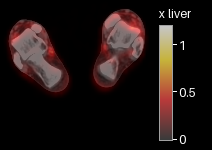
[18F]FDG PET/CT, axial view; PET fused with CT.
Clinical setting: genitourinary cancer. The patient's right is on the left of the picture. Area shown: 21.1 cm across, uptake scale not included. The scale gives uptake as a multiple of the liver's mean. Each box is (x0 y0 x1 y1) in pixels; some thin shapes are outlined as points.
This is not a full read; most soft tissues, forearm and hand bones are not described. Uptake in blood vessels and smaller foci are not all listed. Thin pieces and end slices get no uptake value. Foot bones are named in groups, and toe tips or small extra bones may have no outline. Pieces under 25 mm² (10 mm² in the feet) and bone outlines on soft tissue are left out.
Ankle or foot level.
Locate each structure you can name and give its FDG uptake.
[{"structure": "left fibula", "location": "(130 36 142 56)", "uptake": "about 0.1 x liver"}, {"structure": "right fibula", "location": "(14 52 22 67)"}, {"structure": "left tibia", "location": "(105 14 121 29)", "uptake": "about 0.2 x liver"}, {"structure": "right tibia", "location": "(31 24 41 33)"}, {"structure": "left tarsal bones", "location": "(108 19 139 51) and (100 56 116 78)", "uptake": "about 0.1 x liver"}, {"structure": "right tarsal bones", "location": "(13 28 60 86)", "uptake": "about 0.1 x liver"}]